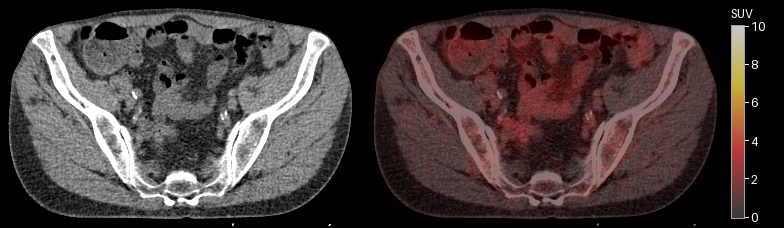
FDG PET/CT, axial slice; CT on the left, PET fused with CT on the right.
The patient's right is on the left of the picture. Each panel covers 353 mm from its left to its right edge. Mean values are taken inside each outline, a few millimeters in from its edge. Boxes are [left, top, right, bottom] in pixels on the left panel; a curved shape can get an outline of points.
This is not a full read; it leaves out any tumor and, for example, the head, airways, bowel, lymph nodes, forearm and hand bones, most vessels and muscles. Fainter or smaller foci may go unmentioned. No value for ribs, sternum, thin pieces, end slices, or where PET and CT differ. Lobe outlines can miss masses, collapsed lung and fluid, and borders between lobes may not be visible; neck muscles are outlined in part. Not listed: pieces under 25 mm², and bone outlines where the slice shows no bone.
The slice passes through the pelvis.
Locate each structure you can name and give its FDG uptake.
Left iliac artery at [229, 88, 236, 95]. Right iliac artery: [132, 88, 142, 98]. Left iliac vein: [227, 97, 237, 109]. Right iliac vein: [126, 96, 134, 107]. Left gluteus maximus outline 324,137 330,140 328,149 319,166 302,183 242,203 227,200 232,191 286,167: SUVmean 0.6. Right gluteus maximus outline 32,131 42,134 66,159 87,173 133,191 140,199 139,204 127,206 97,200 58,183 41,161 32,141: SUVmean 0.6. Left gluteus medius outline 332,65 337,65 345,77 345,90 334,118 291,155 273,166 263,167 264,156 284,125 320,98: SUVmean 0.7. Right gluteus medius, outline 23,68 29,71 43,98 100,151 102,166 81,163 33,126 18,89 18,74, SUVmean 0.7. Left gluteus minimus, outline 324,54 330,70 319,95 302,112 285,123 278,123 281,114 293,107 311,87 318,60, SUVmean 0.8. Right gluteus minimus outline 35,53 42,57 52,84 85,117 88,129 83,129 46,95 33,69: SUVmean 0.7. Left iliopsoas, [237, 47, 305, 112], SUVmean 0.7. Right iliopsoas, [61, 54, 128, 109], SUVmean 0.7. Left ilium outline 312,31 323,34 330,44 317,57 310,86 293,106 274,117 265,143 253,163 236,183 232,183 230,156 241,122 255,111 270,107 291,89 306,55 307,37: SUVmean 1.1. Right ilium, outline 46,30 52,33 54,46 72,86 116,119 128,151 129,175 126,180 118,175 98,144 89,117 73,106 53,83 46,56 33,43 33,37, SUVmean 1.1. Sacrum, outline 235,127 236,135 229,150 231,181 222,195 201,195 196,204 178,201 177,196 172,196 173,204 166,204 159,195 141,196 130,183 130,153 121,132 123,128 129,136 137,173 146,184 156,187 178,171 191,174 201,185 216,181 221,172 218,161 226,152 227,139, SUVmean 0.9.